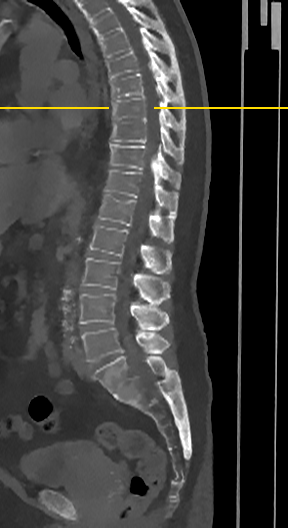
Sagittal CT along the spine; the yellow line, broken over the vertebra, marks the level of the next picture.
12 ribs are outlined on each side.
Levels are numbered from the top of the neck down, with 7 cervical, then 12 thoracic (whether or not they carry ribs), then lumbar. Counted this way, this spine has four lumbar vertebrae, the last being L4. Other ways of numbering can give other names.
Level: T8.
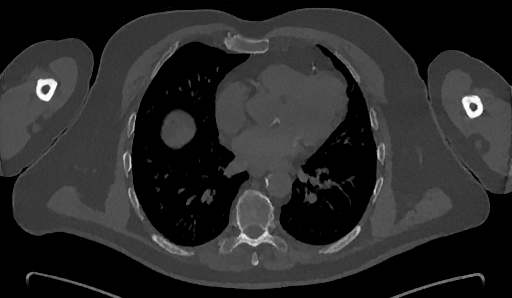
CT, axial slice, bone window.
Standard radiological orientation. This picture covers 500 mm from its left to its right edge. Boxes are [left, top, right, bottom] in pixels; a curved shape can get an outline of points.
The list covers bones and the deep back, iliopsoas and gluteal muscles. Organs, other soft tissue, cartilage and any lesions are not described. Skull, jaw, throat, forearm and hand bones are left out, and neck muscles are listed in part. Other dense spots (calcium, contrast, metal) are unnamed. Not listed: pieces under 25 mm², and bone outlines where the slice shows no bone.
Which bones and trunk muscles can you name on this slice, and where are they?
Part of T7: [252, 255, 258, 265]. The T8 vertebra is at [236, 190, 272, 229] and [219, 232, 286, 252]. Sternum at [232, 35, 270, 53]. Left humerus at [462, 94, 484, 117]. Right humerus at [35, 77, 56, 100]. Left deep back muscles at [260, 247, 303, 266]. Right deep back muscles: [208, 247, 250, 268]. Right ribs at [151, 44, 176, 80] and [127, 115, 136, 137] and [123, 152, 131, 177] and [129, 188, 143, 221] and [154, 236, 177, 246] and [163, 247, 193, 255]. Left ribs at [335, 53, 360, 83] and [369, 108, 377, 129] and [377, 144, 384, 164] and [372, 178, 382, 204] and [318, 227, 359, 252].